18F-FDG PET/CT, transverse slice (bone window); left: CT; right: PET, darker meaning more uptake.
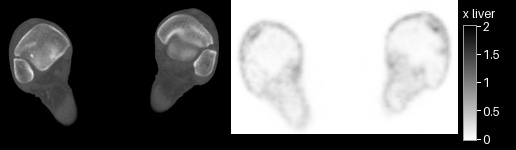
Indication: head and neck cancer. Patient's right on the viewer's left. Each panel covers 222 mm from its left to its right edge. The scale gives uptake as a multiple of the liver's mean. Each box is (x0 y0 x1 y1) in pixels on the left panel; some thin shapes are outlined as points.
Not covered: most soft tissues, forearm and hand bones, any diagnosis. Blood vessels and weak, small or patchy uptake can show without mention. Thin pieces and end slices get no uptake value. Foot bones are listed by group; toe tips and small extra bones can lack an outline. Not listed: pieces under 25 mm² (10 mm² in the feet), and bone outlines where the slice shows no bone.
The slice passes through the ankles or feet.
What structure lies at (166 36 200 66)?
Left tarsal bones.
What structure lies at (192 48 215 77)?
Left fibula, mean uptake 0.1 times the liver's.
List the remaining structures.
Right tibia: (14 24 69 72); mean uptake 0.1 times the liver's
Right fibula: (13 58 34 83); mean uptake 0.1 times the liver's
Left tibia: (157 14 212 50); mean uptake 0.1 times the liver's